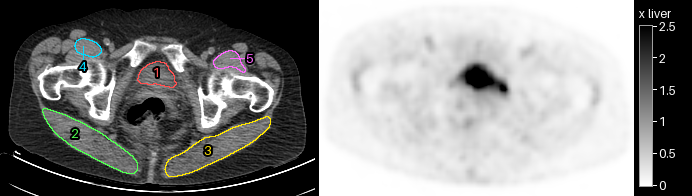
18F-FDG PET/CT, transverse slice; CT on the left, PET in inverted gray scale on the right.
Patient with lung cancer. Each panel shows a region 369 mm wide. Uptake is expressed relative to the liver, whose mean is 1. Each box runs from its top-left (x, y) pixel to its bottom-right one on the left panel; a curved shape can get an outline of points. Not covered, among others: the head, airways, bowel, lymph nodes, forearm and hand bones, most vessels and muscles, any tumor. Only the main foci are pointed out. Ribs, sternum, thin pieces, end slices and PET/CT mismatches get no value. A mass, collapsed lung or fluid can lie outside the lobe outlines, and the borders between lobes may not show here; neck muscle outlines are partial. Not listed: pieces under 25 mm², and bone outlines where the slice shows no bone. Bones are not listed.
Pelvic level.
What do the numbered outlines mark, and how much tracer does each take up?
1: urinary bladder, peak above 2.5 times the liver's mean, the top of the scale
2: right gluteus maximus, mean uptake 0.3 times the liver's
3: left gluteus maximus, mean uptake 0.3 times the liver's
4: right iliopsoas, mean uptake 0.3 times the liver's
5: left iliopsoas, mean uptake 0.3 times the liver's
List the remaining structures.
Left femoral artery: (208, 47) to (214, 54)
Right femoral artery: (103, 39) to (109, 44)
Left femoral vein: (201, 51) to (207, 59)
Right femoral vein: (109, 43) to (114, 49)
On PET there is increased uptake at (144, 65) to (187, 91), in or next to the urinary bladder (peak above 2.5 times the liver's mean, the top of the scale).